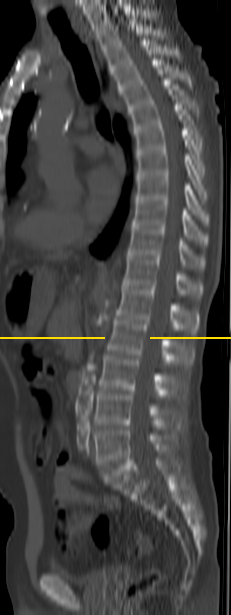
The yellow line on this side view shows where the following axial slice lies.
The line runs through the body of L2.
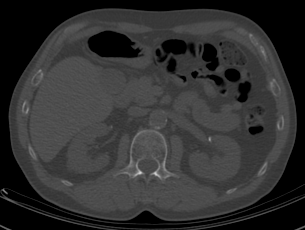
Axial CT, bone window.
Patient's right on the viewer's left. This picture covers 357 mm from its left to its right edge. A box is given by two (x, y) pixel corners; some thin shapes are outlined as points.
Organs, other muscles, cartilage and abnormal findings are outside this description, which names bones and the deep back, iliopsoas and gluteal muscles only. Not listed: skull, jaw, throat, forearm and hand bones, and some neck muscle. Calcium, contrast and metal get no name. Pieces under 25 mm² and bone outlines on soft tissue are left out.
The L2 vertebra is at (114, 130)-(177, 179). Left 9th rib: (271, 79)-(280, 94). The left 10th rib is at (277, 116)-(283, 129). Left 11th rib: (258, 163)-(267, 175). Left 12th rib: (227, 188)-(235, 193). The right 9th rib is at (31, 70)-(42, 84). Right 10th rib at (22, 100)-(28, 113). Right 11th rib: (29, 145)-(35, 159). The right 12th rib is at (62, 180)-(71, 185). Left deep back muscles: (152, 179)-(210, 209). Right deep back muscles: (77, 178)-(142, 207). The left psoas is at (170, 137)-(180, 168). The right psoas is at (118, 137)-(126, 164).